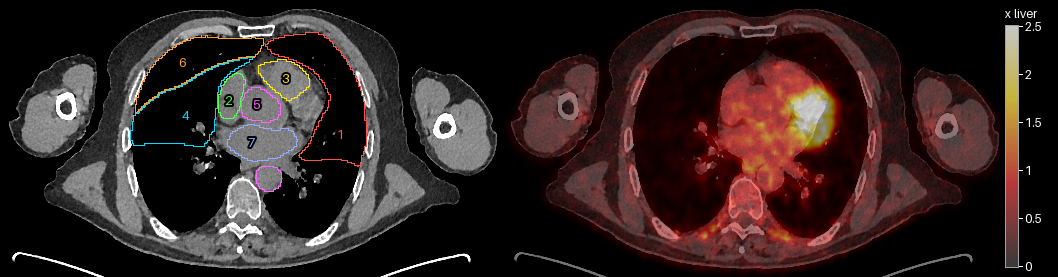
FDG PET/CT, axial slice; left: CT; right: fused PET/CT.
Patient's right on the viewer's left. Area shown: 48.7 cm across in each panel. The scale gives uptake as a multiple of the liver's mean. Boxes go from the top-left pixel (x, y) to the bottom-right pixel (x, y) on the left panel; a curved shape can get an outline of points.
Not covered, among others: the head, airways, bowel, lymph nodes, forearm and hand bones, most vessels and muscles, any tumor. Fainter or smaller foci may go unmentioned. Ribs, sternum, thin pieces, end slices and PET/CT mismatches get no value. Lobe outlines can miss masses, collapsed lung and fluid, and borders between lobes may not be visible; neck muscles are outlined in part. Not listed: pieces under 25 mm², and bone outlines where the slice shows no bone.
Thoracic level.
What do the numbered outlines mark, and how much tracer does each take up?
1: left upper lobe, mean uptake 0.3 times the liver's
2: right atrium, mean uptake 0.8 times the liver's
3: right ventricle, mean uptake 0.8 times the liver's
4: right middle lobe, mean uptake 0.2 times the liver's
5: aorta, mean uptake 0.8 times the liver's
6: right upper lobe, mean uptake 0.1 times the liver's
7: left atrium, mean uptake 1.0 times the liver's
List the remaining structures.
Left lower lobe: (264, 156) to (358, 237); mean uptake 0.3 times the liver's
Right lower lobe: (133, 144) to (238, 231); mean uptake 0.2 times the liver's
Myocardium: (289, 88) to (325, 126); peak above 2.5 times the liver's mean, the top of the scale
Left deep back muscles: (246, 236) to (291, 255); mean uptake 0.4 times the liver's
Right deep back muscles: (192, 235) to (234, 254); mean uptake 0.4 times the liver's
Left humerus: (434, 113) to (456, 139); mean uptake 0.2 times the liver's
Right humerus: (55, 92) to (75, 119); mean uptake 0.2 times the liver's
Sternum: (237, 24) to (275, 37)
Vertebrae (parts of two levels): (225, 178) to (260, 218) and (222, 224) to (260, 240) and (238, 247) to (241, 254); mean uptake 0.7 times the liver's
Right ribs: (129, 70) to (145, 104) and (123, 127) to (129, 150) and (127, 165) to (137, 195) and (150, 218) to (175, 238)
Left ribs: (355, 71) to (370, 106) and (366, 130) to (373, 157) and (354, 170) to (363, 200) and (307, 222) to (337, 244)